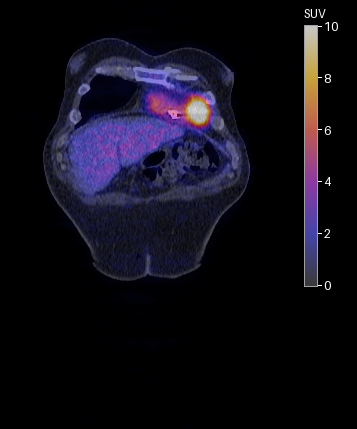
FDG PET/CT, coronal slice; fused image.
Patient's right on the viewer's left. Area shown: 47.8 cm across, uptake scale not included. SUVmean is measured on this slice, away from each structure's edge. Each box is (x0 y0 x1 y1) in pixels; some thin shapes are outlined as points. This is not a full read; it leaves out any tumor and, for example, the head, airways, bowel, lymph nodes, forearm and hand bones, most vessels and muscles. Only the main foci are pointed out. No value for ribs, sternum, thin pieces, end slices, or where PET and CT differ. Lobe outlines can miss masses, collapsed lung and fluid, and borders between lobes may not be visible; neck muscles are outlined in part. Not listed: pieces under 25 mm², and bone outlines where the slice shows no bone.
The plane lies in the front part of the trunk.
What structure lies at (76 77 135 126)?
Right middle lobe, SUVmean about 0.3, well below the liver.
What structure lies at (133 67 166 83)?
Sternum.
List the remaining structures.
Right ribs: (95 67 99 72) and (79 84 89 93) and (69 111 76 123)
Liver: (68 116 183 194); SUVmean about 2.5
Stomach: (140 146 169 166); SUVmean about 0.3, well below the liver
Left ribs: (193 77 196 80) and (203 92 214 104) and (219 118 222 128)
Right ventricle: (152 96 195 121)